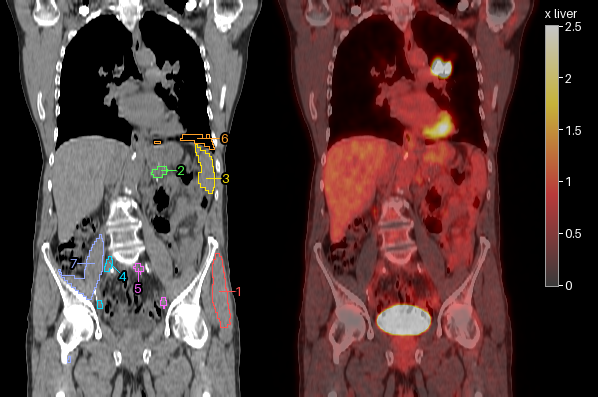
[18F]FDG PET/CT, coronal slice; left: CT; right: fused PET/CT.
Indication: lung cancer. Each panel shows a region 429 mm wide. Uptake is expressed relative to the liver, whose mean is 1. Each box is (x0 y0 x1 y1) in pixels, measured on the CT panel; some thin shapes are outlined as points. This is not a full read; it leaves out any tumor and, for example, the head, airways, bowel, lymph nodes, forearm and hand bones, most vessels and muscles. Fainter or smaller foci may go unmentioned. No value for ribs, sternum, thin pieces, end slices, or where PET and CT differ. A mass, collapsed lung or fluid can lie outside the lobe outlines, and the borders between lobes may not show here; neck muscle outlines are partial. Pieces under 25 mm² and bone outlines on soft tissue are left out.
The plane lies in the middle of the trunk.
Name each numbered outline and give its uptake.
1: left gluteus medius, mean uptake 0.3 times the liver's
2: pancreas, mean uptake 0.6 times the liver's
3: spleen, mean uptake 0.8 times the liver's
4: right iliac or femoral vein
5: left iliac or femoral vein
6: left lower lobe
7: right iliopsoas, mean uptake 0.2 times the liver's
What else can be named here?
Left adrenal gland: (146 178 148 183)
Urinary bladder: (111 316 154 330); peak above 2.5 times the liver's mean, the top of the scale
Liver: (53 134 127 243); here 1.0 times the whole liver's mean
Right lower lobe: (56 91 130 146); mean uptake 0.2 times the liver's
Right middle lobe: (100 103 109 115)
Left upper lobe: (140 13 210 137); mean uptake 0.2 times the liver's
Right upper lobe: (59 16 132 105); mean uptake 0.2 times the liver's
Stomach: (148 144 183 168); mean uptake 1.0 times the liver's
Myocardium: (154 113 183 137); peak above 2.5 times the liver's mean, the top of the scale
Left atrium: (121 94 163 127); mean uptake 0.8 times the liver's
Left ventricle: (156 116 171 130)
Aorta: (124 150 143 193) and (137 50 154 65); mean uptake 0.8 times the liver's
Left iliac artery: (145 263 151 274)
Left external iliac artery: (162 291 164 296)
Right iliac artery: (94 284 99 299) and (106 269 113 277)
Inferior vena cava: (105 150 122 183); mean uptake 0.8 times the liver's
Pulmonary artery: (109 84 135 99) and (146 69 160 83); mean uptake 0.8 times the liver's
Right gluteus medius: (33 256 49 330); mean uptake 0.3 times the liver's
Left gluteus minimus: (201 275 216 324); mean uptake 0.3 times the liver's
Right gluteus minimus: (48 272 60 321); mean uptake 0.3 times the liver's
Left iliopsoas: outline 144,219 148,222 154,237 160,241 169,256 173,278 178,278 185,269 197,269 203,262 203,256 205,256 201,271 174,299 170,299 160,278 157,277 150,265 142,233 and (195 353 201 365); mean uptake 0.3 times the liver's
Left ilium and acetabulum: outline 208,238 213,238 217,246 200,284 199,312 185,312 184,315 179,316 178,321 170,321 168,337 165,337 165,319 168,309 171,303 183,291 187,290 189,284 195,280 199,272 204,268 209,255; mean uptake 0.6 times the liver's
Left pubic bone: (143 350 150 362)
Right ilium and acetabulum: outline 42,244 48,244 47,252 51,265 57,274 66,284 69,284 70,288 74,288 78,294 82,294 93,306 101,334 98,340 95,337 96,328 92,327 85,318 81,318 80,315 66,318 64,315 64,300 59,290 59,284 45,262; mean uptake 0.4 times the liver's
Right inferior pubic (ischiopubic) ramus: (113 350 121 365)
Left clavicle: (187 0 195 8)
Right clavicle: (80 6 88 15)
Left femur: (174 309 207 349) and (203 391 209 396); mean uptake 0.4 times the liver's
Right femur: (57 313 93 362) and (56 388 64 396); mean uptake 0.3 times the liver's
Left humerus: (214 0 241 24); mean uptake 0.1 times the liver's
Right humerus: (34 0 58 27); mean uptake 0.2 times the liver's
Left scapula: (215 19 230 30) and (220 88 225 108) and (200 0 208 5)
Right scapula: (37 94 44 118)
Vertebrae (parts of six levels): (119 0 139 5) and (120 6 139 18) and (123 19 134 30) and (107 203 134 224) and (109 225 140 249) and (115 247 143 265); mean uptake 0.7 times the liver's
Right ribs: (111 6 119 12) and (87 13 98 21) and (68 31 75 40) and (61 47 63 55) and (56 63 61 71) and (56 75 59 83) and (55 91 58 99) and (56 106 59 115) and (54 128 57 140) and (50 153 52 165) and (48 181 50 190)
Left ribs: (168 16 178 24) and (187 31 195 37) and (200 47 204 55) and (204 63 208 71) and (206 75 210 83) and (206 91 211 99) and (207 106 211 118) and (212 134 216 146) and (216 163 219 171) and (215 191 217 199)
On PET there is increased uptake at (105 306 158 333), in or next to the urinary bladder (peak above 2.5 times the liver's mean, the top of the scale).
There is a focus of increased uptake in the left lung field, in or next to the left upper lobe (peak above 2.5 times the liver's mean, the top of the scale), at (159 56 179 77).